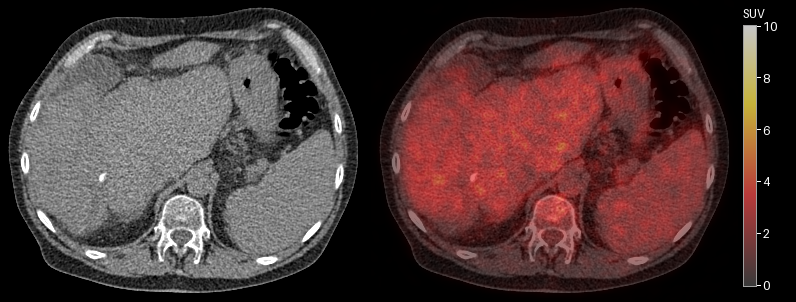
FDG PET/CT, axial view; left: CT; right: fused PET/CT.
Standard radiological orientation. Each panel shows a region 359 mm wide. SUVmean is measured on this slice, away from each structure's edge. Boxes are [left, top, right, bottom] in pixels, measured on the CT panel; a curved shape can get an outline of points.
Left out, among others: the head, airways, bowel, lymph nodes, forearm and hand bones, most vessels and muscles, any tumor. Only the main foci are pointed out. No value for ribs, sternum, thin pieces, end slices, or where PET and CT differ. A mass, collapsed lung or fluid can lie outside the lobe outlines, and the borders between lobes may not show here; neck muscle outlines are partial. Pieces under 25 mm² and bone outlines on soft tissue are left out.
Abdominal level.
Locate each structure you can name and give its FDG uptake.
Gallbladder, [75, 54, 121, 92], SUVmean about 1.5, below the liver. Liver [31, 68, 231, 234] and [152, 41, 219, 67]: SUVmean about 2.7. The spleen is at [226, 130, 333, 252], SUVmean about 2.3, similar to the liver. Stomach, [228, 54, 276, 140], SUVmean about 2.1, below the liver. Aorta [186, 168, 213, 197]: SUVmean about 2.0, below the liver. Inferior vena cava [143, 171, 168, 190]: SUVmean about 2.0, below the liver. Left deep back muscles [186, 253, 251, 278]: SUVmean about 0.9. The right deep back muscles are at [108, 250, 173, 274], SUVmean about 0.9. The vertebra is at [157, 194, 204, 263], SUVmean about 2.8. Right ribs: [31, 101, 39, 120] and [22, 153, 27, 172] and [37, 210, 53, 230] and [155, 227, 158, 235] and [85, 250, 104, 258]. Left ribs: [336, 114, 341, 132] and [336, 164, 342, 186] and [303, 221, 319, 240] and [204, 229, 209, 238] and [257, 256, 276, 263].